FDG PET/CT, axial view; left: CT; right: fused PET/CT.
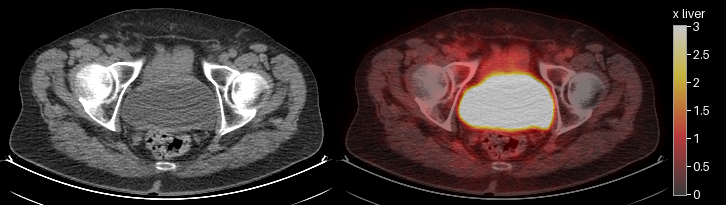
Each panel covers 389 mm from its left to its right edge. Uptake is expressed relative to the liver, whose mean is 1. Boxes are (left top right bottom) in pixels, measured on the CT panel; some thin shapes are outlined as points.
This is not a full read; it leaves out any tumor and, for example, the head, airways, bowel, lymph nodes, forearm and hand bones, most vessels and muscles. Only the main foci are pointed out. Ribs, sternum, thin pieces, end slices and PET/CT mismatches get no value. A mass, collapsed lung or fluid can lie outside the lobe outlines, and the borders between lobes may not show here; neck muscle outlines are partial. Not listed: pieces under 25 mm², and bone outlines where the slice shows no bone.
Pelvis.
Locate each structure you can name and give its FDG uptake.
[{"structure": "urinary bladder", "location": "(124 66 212 123)", "uptake": "peak above 3 times the liver's mean, the top of the scale"}, {"structure": "left external iliac or femoral artery", "location": "(229 49 236 57)"}, {"structure": "right external iliac or femoral artery", "location": "(106 46 113 53)"}, {"structure": "left external iliac or femoral vein", "location": "(218 53 228 63)"}, {"structure": "right external iliac or femoral vein", "location": "(113 49 123 58)"}, {"structure": "left gluteus maximus", "location": "outline 291,124 294,126 291,137 258,158 209,174 191,175 185,172 196,162 224,151 251,134", "uptake": "mean uptake 0.3 times the liver's"}, {"structure": "right gluteus maximus", "location": "(47 118 145 177)", "uptake": "mean uptake 0.3 times the liver's"}, {"structure": "left gluteus medius", "location": "(273 73 302 126)", "uptake": "mean uptake 0.3 times the liver's"}, {"structure": "right gluteus medius", "location": "(31 63 61 116)", "uptake": "mean uptake 0.3 times the liver's"}, {"structure": "left gluteus minimus", "location": "(262 68 284 116)", "uptake": "mean uptake 0.3 times the liver's"}, {"structure": "right gluteus minimus", "location": "outline 61,66 65,85 82,108 82,112 73,110 54,90 54,80", "uptake": "mean uptake 0.4 times the liver's"}, {"structure": "left iliopsoas", "location": "(232 52 259 69)", "uptake": "mean uptake 0.3 times the liver's"}, {"structure": "right iliopsoas", "location": "(78 43 107 62)", "uptake": "mean uptake 0.4 times the liver's"}, {"structure": "left hip bone around the acetabulum", "location": "(205 63 255 135)", "uptake": "mean uptake 0.4 times the liver's"}, {"structure": "right hip bone around the acetabulum", "location": "(80 61 141 130)", "uptake": "mean uptake 0.6 times the liver's"}, {"structure": "coccyx or lowest sacrum", "location": "(156 163 175 169)"}, {"structure": "left femur", "location": "(232 71 267 109)", "uptake": "mean uptake 0.1 times the liver's"}, {"structure": "right femur", "location": "(76 63 112 100)", "uptake": "mean uptake 0.3 times the liver's"}]